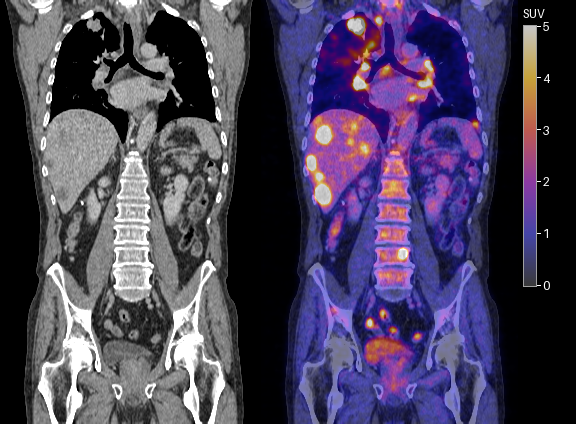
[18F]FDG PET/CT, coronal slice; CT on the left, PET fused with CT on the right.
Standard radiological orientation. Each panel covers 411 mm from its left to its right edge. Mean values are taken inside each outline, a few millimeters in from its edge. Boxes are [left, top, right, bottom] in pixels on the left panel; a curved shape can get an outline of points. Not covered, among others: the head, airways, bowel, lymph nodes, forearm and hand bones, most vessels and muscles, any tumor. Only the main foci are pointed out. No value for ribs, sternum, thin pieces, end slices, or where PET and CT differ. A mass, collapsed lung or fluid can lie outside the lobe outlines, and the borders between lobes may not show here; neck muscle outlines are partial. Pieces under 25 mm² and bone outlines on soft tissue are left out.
The plane lies in the middle of the trunk.
On this slice:
Right adrenal gland: [109, 150, 115, 162]
Urinary bladder: [103, 341, 151, 363]; peak SUV 3.8 in this picture
Left kidney: [163, 174, 188, 224] and [161, 167, 169, 173]; SUVmean 1.9, similar to the liver
Right kidney: [87, 189, 100, 222] and [98, 178, 109, 187]; SUVmean 1.7, similar to the liver
Liver: [46, 109, 117, 213] and [48, 173, 54, 187]; SUVmean 2.0
Left lower lobe: [156, 75, 214, 130]; SUVmean 0.8, below the liver
Right lower lobe: outline 56,71 89,73 85,81 86,89 91,94 106,94 106,102 113,107 113,110 117,111 119,109 126,116 125,134 122,142 115,120 107,119 103,112 93,112 86,108 67,108 56,113 50,119 52,88; SUVmean 1.0, below the liver
Left upper lobe: [146, 11, 208, 87]; SUVmean 0.8, below the liver
Right upper lobe: [55, 21, 100, 72] and [104, 21, 111, 37]; SUVmean 1.3, below the liver
Pancreas: [174, 156, 197, 172]; SUVmean 2.0, similar to the liver
Spleen: [176, 118, 220, 158] and [159, 124, 174, 140]; SUVmean 1.8, similar to the liver
Stomach: [158, 141, 174, 147]
Left atrium: [113, 81, 146, 108]; SUVmean 1.6, below the liver
Aorta: [136, 113, 155, 153] and [140, 43, 156, 57]; SUVmean 1.6, below the liver
Left iliac vein: [151, 289, 159, 305]
Right iliac vein: [105, 289, 111, 299]
Portal and splenic vein: [184, 148, 197, 153]
Pulmonary artery: [147, 60, 166, 72] and [98, 71, 108, 78] and [168, 71, 172, 76]; SUVmean 1.6, below the liver
Left gluteus medius: [206, 274, 228, 354]; SUVmean 0.9
Right gluteus medius: [34, 278, 54, 363]; SUVmean 0.9
Left gluteus minimus: [198, 298, 214, 355]; SUVmean 1.0
Right gluteus minimus: [48, 296, 66, 359]; SUVmean 1.0
Left iliopsoas: outline 153,201 155,201 167,245 171,250 174,261 175,290 178,293 181,291 196,270 199,274 197,288 182,309 172,309 170,307 168,298 156,277 156,265 154,264 150,235 151,221 153,220 150,210; SUVmean 0.8
Right iliopsoas: outline 109,201 112,201 113,204 113,217 111,220 112,254 108,275 95,296 91,307 85,309 84,307 79,307 70,299 64,274 66,272 70,274 84,291 89,290 86,268; SUVmean 0.8
Left ilium and acetabulum: outline 205,261 210,261 214,269 201,289 198,302 196,327 198,333 202,336 202,340 200,344 187,342 178,348 170,356 171,365 166,369 165,358 174,329 174,313 184,308 197,294 201,270; SUVmean 0.9
Left inferior pubic (ischiopubic) ramus: [145, 383, 154, 397]
Right ilium and acetabulum: outline 53,263 58,263 65,292 70,301 78,308 89,311 89,331 98,356 99,370 95,369 94,360 83,348 65,346 63,344 67,331 67,315 59,287 50,274 46,273; SUVmean 0.9
Right inferior pubic (ischiopubic) ramus: [112, 385, 121, 397]
Sacrum: [122, 296, 131, 299]
Left femur: [174, 340, 224, 423]; SUVmean 0.5
Right femur: [38, 341, 91, 423]; SUVmean 0.4
Left humerus: [209, 0, 230, 5]
Right humerus: [28, 0, 52, 8]; SUVmean 0.3
Left scapula: [213, 6, 222, 10]
Right scapula: [38, 6, 50, 14]
Vertebrae (parts of 9 levels): [118, 0, 135, 1] and [122, 2, 135, 7] and [129, 152, 136, 153] and [122, 158, 146, 175] and [117, 178, 149, 198] and [114, 203, 149, 222] and [114, 225, 147, 243] and [113, 248, 151, 265] and [113, 268, 150, 288]; SUVmean 2.6 away from the focus
Right ribs: [81, 11, 92, 18] and [62, 24, 71, 33] and [55, 43, 59, 52] and [50, 58, 55, 68] and [48, 75, 53, 83] and [46, 92, 51, 102] and [43, 113, 48, 127] and [41, 137, 45, 149] and [42, 167, 47, 175] and [51, 195, 54, 203]
Left ribs: [164, 4, 178, 16] and [187, 21, 197, 29] and [201, 38, 206, 46] and [206, 53, 211, 63] and [208, 69, 213, 78] and [212, 86, 216, 97] and [215, 109, 219, 121] and [221, 133, 226, 145] and [222, 163, 226, 173] and [217, 193, 220, 202]
There is a focus of increased uptake in the right lung field, in or next to the right upper lobe (peak above SUV 5, the top of the scale), at [85, 17, 105, 37]. Focal uptake in the spine, at [137, 248, 146, 260]: peak above SUV 5, the top of the scale. Focal uptake in the right lung field, in or next to the right lower lobe, at [90, 73, 106, 91]: peak above SUV 5, the top of the scale. Increased uptake in the right lung field covers [90, 32, 117, 70] (peak above SUV 5, the top of the scale). A focus of increased uptake lies in the chest, left of the midline, next to the pulmonary artery and the left upper lobe, at [164, 60, 172, 70]; peak above SUV 5, the top of the scale. A focus of increased uptake lies in the chest, left of the midline, next to the pulmonary artery, at [155, 73, 171, 87]; peak above SUV 5, the top of the scale.
Further areas of uptake in the abdomen or pelvis: [54, 173, 69, 203], [54, 126, 70, 143], [45, 156, 54, 170], [100, 144, 106, 153], [106, 319, 110, 325] and [91, 124, 94, 128]; brightest of these: peak above SUV 5, the top of the scale.